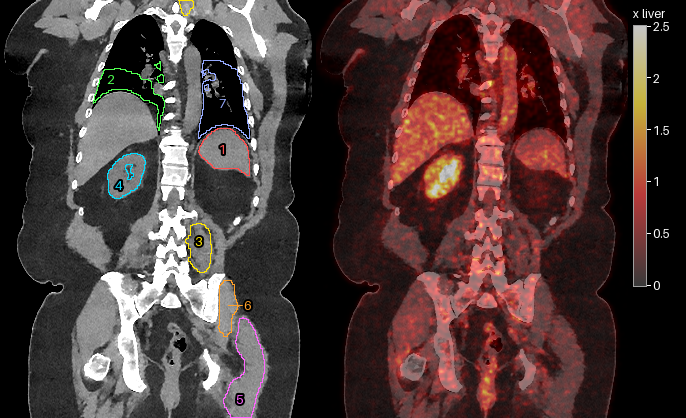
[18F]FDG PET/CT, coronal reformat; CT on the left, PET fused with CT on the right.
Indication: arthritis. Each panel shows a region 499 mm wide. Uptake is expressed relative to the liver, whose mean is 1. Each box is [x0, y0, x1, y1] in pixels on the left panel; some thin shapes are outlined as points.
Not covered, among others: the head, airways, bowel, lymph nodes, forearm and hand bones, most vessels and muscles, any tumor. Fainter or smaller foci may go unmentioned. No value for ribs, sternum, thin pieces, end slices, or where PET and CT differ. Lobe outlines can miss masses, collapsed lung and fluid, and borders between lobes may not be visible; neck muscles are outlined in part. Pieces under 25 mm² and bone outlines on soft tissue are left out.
The plane lies in the back part of the trunk.
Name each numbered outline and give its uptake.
1: spleen, mean uptake 0.7 times the liver's
2: right lower lobe, mean uptake 0.3 times the liver's
3: left deep back muscles, mean uptake 0.4 times the liver's
4: right kidney, mean uptake 1.7 times the liver's
5: left gluteus maximus, mean uptake 0.3 times the liver's
6: left gluteus medius, mean uptake 0.3 times the liver's
7: left lower lobe, mean uptake 0.3 times the liver's
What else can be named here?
Liver: [77, 90, 156, 184]; mean uptake on this slice 1.0 times the whole liver's mean
Right middle lobe: [122, 68, 140, 73]
Left upper lobe: [191, 19, 235, 67]; mean uptake 0.2 times the liver's
Right upper lobe: [104, 14, 163, 68]; mean uptake 0.3 times the liver's
Aorta: [182, 45, 201, 133]; mean uptake 0.9 times the liver's
Right deep back muscles: [155, 0, 170, 12]; mean uptake 0.4 times the liver's
Right gluteus maximus: [77, 384, 95, 417]; mean uptake 0.2 times the liver's
Right gluteus medius: [77, 283, 114, 357]; mean uptake 0.5 times the liver's
Right gluteus minimus: [102, 335, 115, 353]
Right psoas: [145, 217, 153, 227] and [152, 196, 157, 212]
Right iliacus: [124, 279, 130, 289]
Left ilium: [202, 273, 224, 322]; mean uptake 0.6 times the liver's
Left ischium: [202, 348, 219, 388]; mean uptake 0.4 times the liver's
Right hip bone: outline 108,272 118,273 120,291 128,297 132,297 132,303 137,312 137,318 132,322 132,333 134,334 135,352 137,353 137,373 145,384 141,391 136,391 127,386 123,378 123,358 117,347 117,335 121,329 119,307 114,295 107,288 107,282 100,278 102,274; mean uptake 0.6 times the liver's
Sacrum: [178, 279, 207, 316] and [133, 282, 164, 314] and [160, 293, 179, 307]; mean uptake 0.6 times the liver's
Right femur: [84, 353, 108, 379]; mean uptake 0.2 times the liver's
Left scapula: outline 247,0 254,0 249,9 249,18 251,19 252,28 260,34 265,44 265,53 263,55 257,47 257,41 253,37 249,20 244,14 231,7 231,5 235,8 242,8; mean uptake 0.4 times the liver's
Right scapula: [85, 0, 109, 19]; mean uptake 0.4 times the liver's
Vertebrae (parts of 14 levels): [172, 1, 179, 10] and [156, 8, 186, 22] and [166, 21, 185, 40] and [168, 41, 183, 55] and [170, 56, 179, 60] and [166, 84, 173, 87] and [160, 129, 186, 144] and [161, 146, 187, 163] and [161, 165, 187, 183] and [161, 185, 172, 198] and [175, 186, 183, 198] and [159, 206, 196, 236] and [149, 225, 162, 238] and [182, 225, 185, 237] and [160, 237, 182, 257] and [155, 244, 160, 256] and [182, 244, 186, 254] and outline 170,254 172,255 175,263 183,263 181,273 178,267 174,264 169,264 162,272 160,271 159,260 160,259 160,261 165,264 168,261 and outline 156,259 158,260 158,272 160,274 164,274 166,270 174,270 179,274 184,274 186,262 188,265 187,277 183,282 180,282 175,278 175,274 170,271 167,277 160,281 157,275 152,273 154,272 and [138, 274, 144, 277]; mean uptake 0.8 times the liver's
Right ribs: [145, 8, 154, 14] and [113, 20, 126, 29] and [161, 25, 165, 32] and [106, 44, 111, 52] and [98, 63, 103, 70] and [93, 79, 98, 85] and [88, 94, 93, 102] and [85, 109, 90, 118] and [79, 128, 85, 137] and [76, 153, 81, 162] and [72, 180, 75, 189] and [79, 208, 82, 216]
Left ribs: [186, 24, 192, 30] and [224, 28, 231, 34] and [235, 48, 239, 57] and [237, 65, 243, 74] and [243, 84, 248, 92] and [244, 100, 249, 109] and [249, 116, 253, 127] and [250, 138, 255, 150] and [254, 164, 258, 174] and [253, 198, 258, 205] and [233, 218, 239, 224]
On PET there is increased uptake at [113, 181, 128, 195] and [123, 160, 140, 182], in or next to the right kidney (highest among them: peak over 2.5 x liver, where the scale ends).